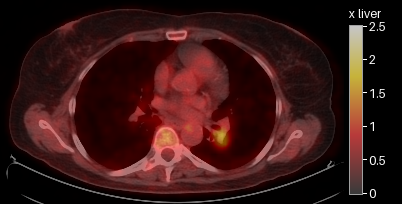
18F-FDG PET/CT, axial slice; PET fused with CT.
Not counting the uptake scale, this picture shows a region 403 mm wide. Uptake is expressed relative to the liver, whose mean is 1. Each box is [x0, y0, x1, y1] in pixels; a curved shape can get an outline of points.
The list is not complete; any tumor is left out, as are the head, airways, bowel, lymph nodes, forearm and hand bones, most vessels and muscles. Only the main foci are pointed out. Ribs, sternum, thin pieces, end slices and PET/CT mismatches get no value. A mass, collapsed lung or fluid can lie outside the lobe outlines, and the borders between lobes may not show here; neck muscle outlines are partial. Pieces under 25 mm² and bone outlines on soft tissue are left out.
Thoracic level.
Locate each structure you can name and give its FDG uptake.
The lower lobe of the left lung is at [193, 119, 273, 169], about 0.3 x liver. The lower lobe of the right lung is at [75, 97, 150, 168], about 0.3 x liver. The middle lobe of the right lung is at [78, 42, 174, 110], about 0.2 x liver. Upper lobe of the left lung, [205, 39, 274, 122], about 0.2 x liver. Upper lobe of the right lung at [119, 41, 172, 49]. The heart muscle is at [204, 73, 220, 86]. Left atrium: [166, 97, 203, 117]. Right atrium [153, 61, 170, 87]: about 0.7 x liver. Right ventricle [178, 48, 215, 76]: about 0.6 x liver. Aorta [171, 70, 196, 91] and [180, 123, 202, 146]: about 0.8 x liver. Left paraspinal muscles, [173, 163, 200, 179], about 0.5 x liver. Right paraspinal muscles [140, 167, 164, 181]: about 0.4 x liver. Left scapula: [268, 130, 301, 159]. The right scapula is at [39, 120, 72, 151]. Sternum at [166, 30, 187, 39]. Vertebrae (parts of two levels), [142, 127, 182, 170] and [166, 167, 172, 179], about 1.2 x liver. Right ribs at [79, 61, 94, 80] and [69, 98, 74, 115] and [73, 134, 87, 159] and outline 152,148 155,153 139,169 120,175 112,174 114,171 123,170 140,161. The left ribs are at [255, 57, 271, 77] and [276, 99, 280, 116] and [252, 139, 272, 165] and outline 181,146 217,169 217,172 196,165 181,152.
There is a focus of increased uptake in the chest, left of the midline (up to 1.6 x liver), at [215, 131, 225, 144].